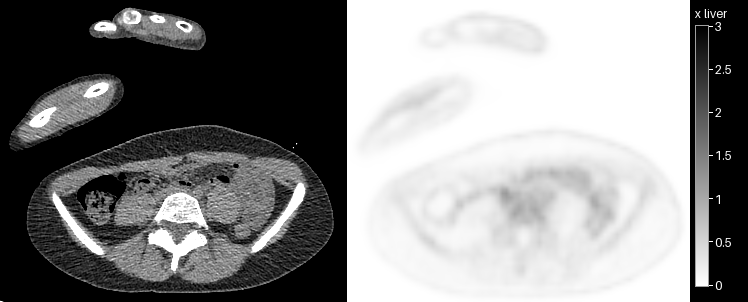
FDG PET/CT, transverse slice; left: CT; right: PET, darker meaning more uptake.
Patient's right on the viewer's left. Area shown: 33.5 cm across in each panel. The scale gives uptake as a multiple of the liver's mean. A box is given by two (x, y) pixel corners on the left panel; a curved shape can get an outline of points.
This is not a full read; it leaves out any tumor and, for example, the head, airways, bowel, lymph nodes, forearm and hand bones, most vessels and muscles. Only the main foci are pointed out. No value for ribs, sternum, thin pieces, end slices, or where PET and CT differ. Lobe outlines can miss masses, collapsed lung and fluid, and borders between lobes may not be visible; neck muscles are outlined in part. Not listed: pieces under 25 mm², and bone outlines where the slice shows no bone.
Level of the iliac crests.
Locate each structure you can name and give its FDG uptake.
The left common iliac artery is at (193, 185)-(203, 195). The right common iliac artery is at (169, 182)-(178, 187). Left iliac vein: (169, 185)-(191, 192). The right iliac vein is at (155, 190)-(166, 199). Left deep back muscles (182, 242)-(243, 281): mean uptake 0.2 times the liver's. Right deep back muscles (112, 239)-(169, 278): mean uptake 0.2 times the liver's. Left psoas, (206, 188)-(237, 222), mean uptake 0.2 times the liver's. Right psoas, (115, 191)-(155, 224), mean uptake 0.2 times the liver's. Left ilium at outline (298, 183) (303, 185) (302, 201) (265, 246) (253, 250) (255, 243) (283, 215). Right ilium at outline (53, 194) (58, 197) (75, 224) (100, 248) (101, 253) (90, 250) (73, 233) (59, 213) (53, 201). Vertebra (155, 193)-(208, 229) and outline (159, 230) (165, 230) (176, 245) (195, 231) (201, 244) (179, 256) (177, 266) (172, 269) (173, 253) (150, 241): mean uptake 0.8 times the liver's.